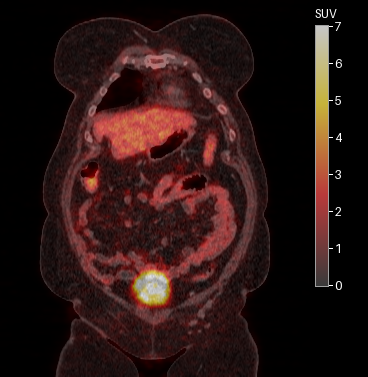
18F-FDG PET/CT, coronal view; fused image.
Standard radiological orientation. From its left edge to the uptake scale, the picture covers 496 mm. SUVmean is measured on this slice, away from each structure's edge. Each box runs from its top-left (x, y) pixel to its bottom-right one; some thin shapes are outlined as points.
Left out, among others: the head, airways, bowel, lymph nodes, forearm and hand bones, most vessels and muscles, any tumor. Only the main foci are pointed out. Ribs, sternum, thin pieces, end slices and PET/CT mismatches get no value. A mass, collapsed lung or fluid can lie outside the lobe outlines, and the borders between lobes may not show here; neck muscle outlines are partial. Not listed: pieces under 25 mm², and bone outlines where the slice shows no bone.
The plane lies in the front part of the trunk.
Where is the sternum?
At (145, 54) to (167, 68).
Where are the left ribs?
At (193, 73) to (200, 82) and (204, 88) to (210, 97) and (217, 105) to (225, 113) and (229, 129) to (234, 140).
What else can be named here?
Right ribs: (109, 73) to (117, 80) and (99, 88) to (105, 95) and (88, 107) to (95, 115) and (85, 131) to (91, 140)
Right ventricle: (167, 84) to (186, 106)
Middle lobe of the right lung: (97, 71) to (139, 110); mean SUV 0.3
Stomach with its contents: (146, 126) to (194, 160); mean SUV 0.9
Liver: (92, 109) to (195, 158); mean SUV 2.8
Bladder: (141, 283) to (163, 301); peak above the display maximum of SUV 7
On PET there is increased uptake at (132, 270) to (168, 305), in or next to the bladder (peak above the display maximum of SUV 7).